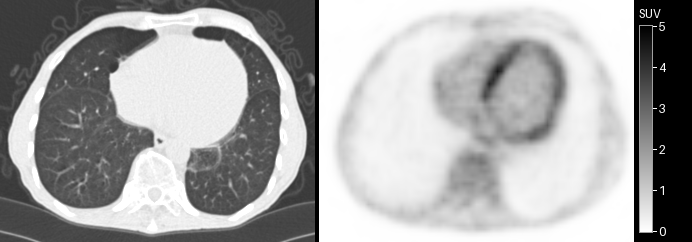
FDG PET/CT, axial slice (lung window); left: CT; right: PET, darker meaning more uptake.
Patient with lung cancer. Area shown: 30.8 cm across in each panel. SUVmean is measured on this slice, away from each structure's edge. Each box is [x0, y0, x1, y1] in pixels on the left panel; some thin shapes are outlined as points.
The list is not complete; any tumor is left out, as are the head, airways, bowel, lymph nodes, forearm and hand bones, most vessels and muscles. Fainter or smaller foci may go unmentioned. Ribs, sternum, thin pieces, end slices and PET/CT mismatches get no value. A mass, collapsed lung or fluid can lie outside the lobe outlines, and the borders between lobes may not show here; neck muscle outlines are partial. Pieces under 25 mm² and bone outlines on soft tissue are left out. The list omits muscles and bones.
The slice passes through the chest.
Left lower lobe [184, 89, 280, 214]: SUVmean 0.3. Right lower lobe, [34, 90, 154, 208], SUVmean 0.3. The right middle lobe is at [42, 33, 155, 101], SUVmean 0.3. Left upper lobe outline 225,29 236,30 262,49 273,66 277,88 263,89 251,96 248,94 247,73 238,55 224,41 209,39 220,38: SUVmean 0.4. Myocardium outline 221,47 233,53 245,70 245,103 239,119 226,134 213,142 195,145 184,137 183,130 190,135 205,135 226,122 238,99 237,69 226,57 210,57 174,101 171,112 167,109 167,93 195,58: SUVmean 2.2. Left atrium: [172, 118, 180, 128]. Right atrium, [110, 69, 163, 125], SUVmean 1.6. Left ventricle, [172, 57, 239, 134], SUVmean 1.6. The right ventricle is at [132, 37, 222, 97], SUVmean 2.0. The aorta is at [166, 140, 189, 163], SUVmean 1.4.